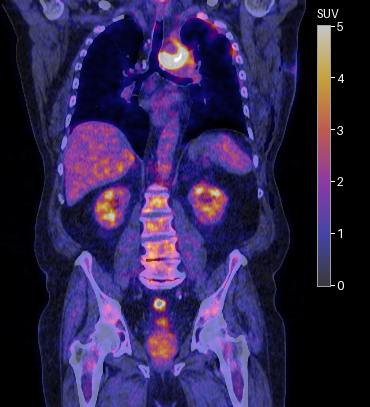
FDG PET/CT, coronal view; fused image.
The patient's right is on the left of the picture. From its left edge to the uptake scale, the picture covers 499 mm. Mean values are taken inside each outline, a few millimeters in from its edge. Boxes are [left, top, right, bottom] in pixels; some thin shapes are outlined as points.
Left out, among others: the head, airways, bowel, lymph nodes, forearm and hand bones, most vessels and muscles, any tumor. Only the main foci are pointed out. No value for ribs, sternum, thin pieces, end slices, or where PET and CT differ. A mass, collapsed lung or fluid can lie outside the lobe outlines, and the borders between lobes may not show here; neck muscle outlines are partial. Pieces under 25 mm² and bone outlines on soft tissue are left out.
The plane lies in the back part of the trunk.
| Structure | Location | Uptake |
|---|---|---|
| left kidney | [188, 184, 226, 224] | SUVmean 3.0, above the liver |
| right kidney | [94, 188, 129, 228] | SUVmean 3.1, above the liver |
| liver | [63, 122, 134, 205] | SUVmean 2.1 |
| left lower lobe | [182, 88, 246, 143] | SUVmean 0.4, well below the liver |
| right lower lobe | [69, 94, 147, 157] | SUVmean 0.4, well below the liver |
| right middle lobe | [105, 90, 121, 95] and [77, 96, 93, 98] and [96, 94, 103, 95] | - |
| left upper lobe | [180, 19, 238, 95] | SUVmean 0.5 away from the focus, well below the liver |
| right upper lobe | [77, 19, 142, 95] | SUVmean 0.4, well below the liver |
| spleen | [188, 135, 251, 173] | SUVmean 1.8, similar to the liver |
| left thyroid lobe | [165, 4, 170, 14] | - |
| right thyroid lobe | [147, 6, 151, 10] | - |
| left atrium | [151, 96, 170, 106] | - |
| aorta | [157, 118, 178, 179] and [164, 43, 185, 59] | SUVmean 1.7 outside the focus, below the liver |
| pulmonary artery | [174, 62, 193, 78] | SUVmean 1.9, similar to the liver |
| left gluteus medius | [236, 266, 259, 329] | SUVmean 0.7 |
| right gluteus medius | [62, 268, 83, 346] | SUVmean 1.0 |
| left gluteus minimus | [224, 283, 239, 333] | SUVmean 0.8 |
| right gluteus minimus | [76, 285, 97, 340] | SUVmean 0.8 |
| left iliopsoas | outline 174,201 179,204 184,217 201,238 204,257 204,280 206,281 210,277 218,267 218,264 228,261 226,277 205,299 200,299 200,296 197,295 196,285 182,262 181,251 177,243 178,231 173,222 174,210 172,204 | SUVmean 1.1 |
| right iliopsoas | [93, 206, 140, 299] | SUVmean 1.0 |
| left ilium and acetabulum | outline 233,249 238,249 240,254 245,257 246,263 235,270 224,296 221,314 226,325 224,327 216,327 215,325 207,327 201,332 199,338 196,338 203,345 204,352 196,348 191,350 193,328 200,304 227,277 230,253 | SUVmean 1.5 |
| left inferior pubic (ischiopubic) ramus | [174, 362, 184, 374] | - |
| right ilium and acetabulum | outline 82,251 87,251 90,255 91,273 97,286 115,300 120,308 121,318 128,332 129,353 118,353 122,342 121,337 117,337 111,331 98,331 96,329 96,323 99,318 96,294 82,266 79,263 76,265 74,263 | SUVmean 1.5 |
| right inferior pubic (ischiopubic) ramus | [139, 364, 148, 376] | - |
| sacrum | [141, 279, 177, 288] | SUVmean 1.7 |
| left clavicle | [207, 0, 217, 7] | - |
| right clavicle | [99, 0, 109, 8] | - |
| left femur | [199, 323, 248, 406] | SUVmean 1.1 |
| right femur | [69, 328, 118, 406] | SUVmean 1.1 |
| left humerus | [244, 0, 273, 16] | SUVmean 0.5 |
| right humerus | [39, 0, 62, 20] | SUVmean 0.7 |
| vertebrae (parts of five levels) | [150, 184, 161, 188] and [141, 193, 170, 211] and [140, 216, 174, 235] and [141, 238, 178, 258] and [140, 261, 182, 278] | SUVmean 2.7 |
| right ribs | [113, 15, 123, 22] and [94, 26, 103, 33] and [85, 39, 91, 44] and [80, 51, 85, 55] and [75, 64, 81, 70] and [72, 79, 78, 89] and [69, 96, 75, 108] and [65, 114, 70, 127] and [61, 137, 65, 147] and [58, 163, 62, 173] and [58, 193, 62, 203] | - |
| left ribs | [197, 13, 206, 18] and [214, 23, 225, 27] and [226, 32, 231, 38] and [232, 43, 238, 50] and [236, 56, 242, 63] and [239, 71, 245, 80] and [241, 88, 246, 98] and [244, 107, 248, 117] and [247, 129, 252, 140] and [254, 156, 257, 166] and [258, 188, 262, 198] | - |
Increased uptake in or close to the left kidney lies at [196, 188, 202, 192], [203, 206, 209, 209] and [209, 189, 219, 196]; brightest of these: peak above SUV 5, the top of the scale. Increased uptake in or close to the right kidney lies at [99, 203, 106, 209], [103, 208, 114, 220] and [105, 191, 111, 198]; highest among them: peak above SUV 5, the top of the scale.
An area of increased uptake lies at the edge of the aorta, covering [158, 39, 193, 70]; peak above SUV 5, the top of the scale. A focus of increased uptake lies at the edge of the left upper lobe, at [230, 49, 234, 53]; peak SUV 3.5 in this picture. There is a focus of increased uptake in the chest, left of the midline, next to the left upper lobe and a left rib (peak SUV 3.1 in this picture), at [211, 24, 214, 27].
Further areas of uptake in the abdomen or pelvis: [154, 298, 164, 308]; peak above SUV 5, the top of the scale.